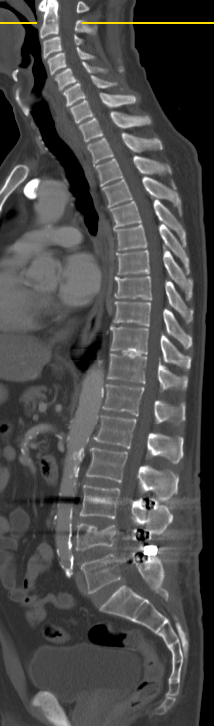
Sagittal CT along the spine; the yellow line, broken over the vertebra, marks the level of the next picture.
Level: C2.
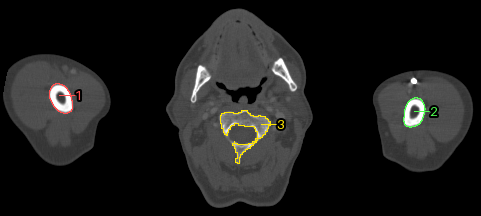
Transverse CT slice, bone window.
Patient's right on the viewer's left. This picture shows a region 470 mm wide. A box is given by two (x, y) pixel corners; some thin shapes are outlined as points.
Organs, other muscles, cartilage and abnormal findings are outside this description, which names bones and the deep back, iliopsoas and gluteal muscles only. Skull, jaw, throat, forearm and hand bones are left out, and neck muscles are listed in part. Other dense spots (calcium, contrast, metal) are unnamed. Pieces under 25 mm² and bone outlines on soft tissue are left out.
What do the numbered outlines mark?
1: right humerus
2: left humerus
3: C2